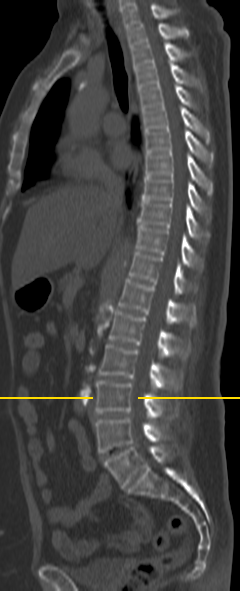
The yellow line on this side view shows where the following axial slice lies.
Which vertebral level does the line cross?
Level: L4.
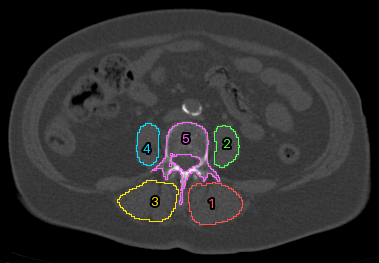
Transverse CT slice, bone window.
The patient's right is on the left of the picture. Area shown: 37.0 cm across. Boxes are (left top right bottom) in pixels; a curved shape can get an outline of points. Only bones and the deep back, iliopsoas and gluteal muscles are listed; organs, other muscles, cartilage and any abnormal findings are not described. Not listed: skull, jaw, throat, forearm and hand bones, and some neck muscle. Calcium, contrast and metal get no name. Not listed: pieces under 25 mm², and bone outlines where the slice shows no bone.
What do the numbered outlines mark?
1: left deep back muscles
2: left psoas
3: right deep back muscles
4: right psoas
5: L4 vertebra